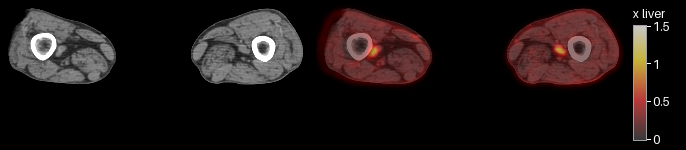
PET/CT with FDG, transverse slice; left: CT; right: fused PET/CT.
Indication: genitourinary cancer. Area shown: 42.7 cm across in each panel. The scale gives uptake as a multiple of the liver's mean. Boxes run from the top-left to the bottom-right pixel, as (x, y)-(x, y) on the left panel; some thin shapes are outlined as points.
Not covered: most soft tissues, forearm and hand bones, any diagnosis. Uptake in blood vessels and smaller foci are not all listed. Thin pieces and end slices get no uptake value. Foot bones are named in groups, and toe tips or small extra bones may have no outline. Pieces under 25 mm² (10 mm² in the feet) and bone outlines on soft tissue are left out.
The slice passes through the thighs.
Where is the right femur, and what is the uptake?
At (31, 33)-(55, 59); mean uptake 0.1 times the liver's.
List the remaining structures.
Left femur: (252, 36)-(275, 61); mean uptake 0.1 times the liver's